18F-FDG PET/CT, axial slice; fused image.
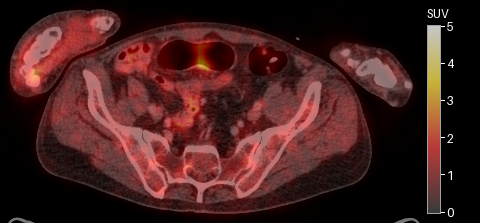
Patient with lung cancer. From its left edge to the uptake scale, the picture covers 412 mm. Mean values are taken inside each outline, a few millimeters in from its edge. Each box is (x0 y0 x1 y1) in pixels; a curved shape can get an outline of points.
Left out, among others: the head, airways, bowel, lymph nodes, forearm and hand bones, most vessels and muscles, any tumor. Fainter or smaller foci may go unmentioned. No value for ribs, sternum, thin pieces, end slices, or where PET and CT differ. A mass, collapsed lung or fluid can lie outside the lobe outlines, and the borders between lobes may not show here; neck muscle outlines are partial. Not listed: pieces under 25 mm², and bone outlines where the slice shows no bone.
The slice passes through the pelvis.
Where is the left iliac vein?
At (248 108 260 120).
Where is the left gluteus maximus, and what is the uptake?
Outline 303,163 316,165 307,173 294,177 273,190 261,191 269,178; mean SUV 0.7.
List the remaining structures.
Right iliac bone: outline 84,69 99,81 103,104 114,119 143,132 142,139 151,162 167,185 162,197 154,196 144,187 120,138 92,113; mean SUV 1.2
Left gluteus minimus: outline 331,85 336,85 340,93 330,116 313,133 295,140 295,135 314,119 321,105 321,95; mean SUV 0.9
Right gluteus medius: outline 61,91 68,91 74,113 83,124 116,145 130,161 133,171 120,170 106,160 58,139 52,124 52,109; mean SUV 0.9
Left iliac artery: (254 100 260 108)
Left iliopsoas muscle: (263 68 324 124); mean SUV 0.8
Left iliac bone: outline 315,81 319,81 320,88 313,119 288,140 259,185 245,196 238,196 235,185 251,170 261,132 287,123; mean SUV 1.3
Right paraspinal muscles: (169 185 194 201); mean SUV 0.7
Right gluteus minimus: outline 74,77 82,81 86,105 91,113 111,136 101,133 78,113 72,94; mean SUV 1.0
Right iliac artery: (148 105 154 113)
Right iliopsoas muscle: (91 65 147 124); mean SUV 0.9
Left paraspinal muscles: (208 188 233 204); mean SUV 0.6
Left gluteus medius: outline 345,92 350,95 354,106 354,131 350,142 339,150 301,157 274,170 289,149 331,122 338,100; mean SUV 0.9
Right iliac vein: (152 109 162 119)
Sacrum: (144 132 259 197); mean SUV 1.3
Right gluteus maximus: outline 91,160 105,163 133,178 139,183 140,190 132,190 114,177 98,170 91,164; mean SUV 0.6